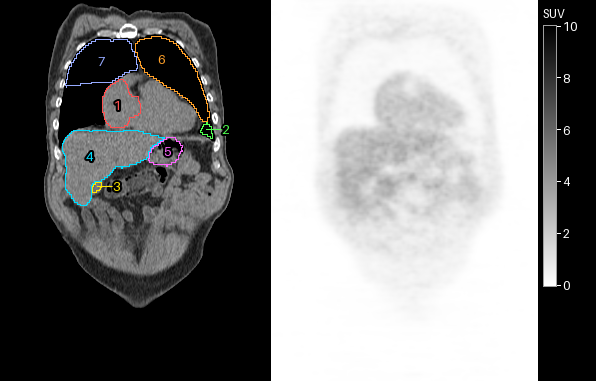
PET/CT with FDG, coronal view; CT on the left, PET in inverted gray scale on the right.
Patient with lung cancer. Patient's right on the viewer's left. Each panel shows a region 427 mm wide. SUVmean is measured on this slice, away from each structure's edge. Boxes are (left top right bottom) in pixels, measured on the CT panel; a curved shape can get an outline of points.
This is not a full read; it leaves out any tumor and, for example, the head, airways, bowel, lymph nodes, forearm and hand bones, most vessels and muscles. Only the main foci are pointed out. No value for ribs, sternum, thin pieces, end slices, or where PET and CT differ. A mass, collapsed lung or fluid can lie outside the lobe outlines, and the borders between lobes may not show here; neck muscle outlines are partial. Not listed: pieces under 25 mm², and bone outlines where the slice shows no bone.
The plane lies in the front part of the trunk.
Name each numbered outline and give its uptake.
1: right atrium, SUVmean 2.1
2: left lower lobe
3: gallbladder
4: liver, SUVmean 2.6
5: stomach, SUVmean 1.9
6: left upper lobe, SUVmean 0.2
7: right upper lobe, SUVmean 0.3
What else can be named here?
Right lower lobe: (59 135 64 142)
Right middle lobe: (59 83 109 134); SUVmean 0.2
Myocardium: (163 101 197 130); SUVmean 1.9
Left ventricle: (174 107 192 127); SUVmean 1.8
Right ventricle: (128 79 178 132); SUVmean 1.9
Sternum: (118 24 136 37)
Right ribs: (77 43 84 50) and (65 62 70 68) and (60 81 64 87) and (57 98 60 106) and (54 120 58 129) and (55 146 59 159)
Left ribs: (176 41 182 48) and (191 58 197 67) and (200 77 206 83) and (207 94 211 100) and (212 114 216 123) and (213 137 220 149)